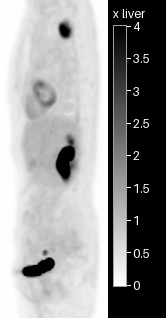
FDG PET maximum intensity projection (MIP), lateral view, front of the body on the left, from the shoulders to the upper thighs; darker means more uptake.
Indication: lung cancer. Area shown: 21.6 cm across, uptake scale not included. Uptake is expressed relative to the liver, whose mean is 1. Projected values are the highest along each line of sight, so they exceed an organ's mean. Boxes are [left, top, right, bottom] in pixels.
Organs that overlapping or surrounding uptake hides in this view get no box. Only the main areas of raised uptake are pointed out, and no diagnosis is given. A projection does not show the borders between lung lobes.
[{"structure": "heart", "location": "[20, 69, 61, 120]", "uptake": "peak uptake 2.5 times the liver's mean"}, {"structure": "liver", "location": "[19, 109, 82, 190]", "uptake": "projected value about 1.1 x the liver's mean"}, {"structure": "urinary bladder", "location": "[20, 257, 56, 278]", "uptake": "peak above 4 times the liver's mean, the top of the scale"}, {"structure": "kidney region", "location": "[57, 124, 82, 185]", "uptake": "peak above 4 times the liver's mean, the top of the scale"}]
There is a focus of increased uptake at the level of the chest (peak above 4 times the liver's mean, the top of the scale), at [57, 19, 73, 40].